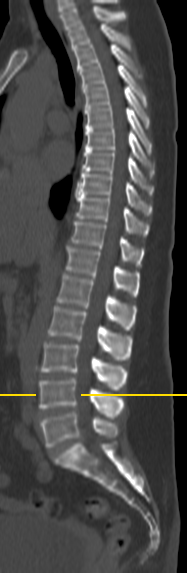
The yellow line on this side view shows where the following axial slice lies.
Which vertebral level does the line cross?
The line crosses the L4 vertebral body.
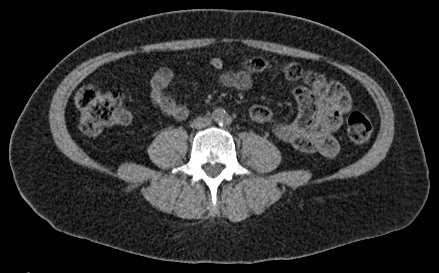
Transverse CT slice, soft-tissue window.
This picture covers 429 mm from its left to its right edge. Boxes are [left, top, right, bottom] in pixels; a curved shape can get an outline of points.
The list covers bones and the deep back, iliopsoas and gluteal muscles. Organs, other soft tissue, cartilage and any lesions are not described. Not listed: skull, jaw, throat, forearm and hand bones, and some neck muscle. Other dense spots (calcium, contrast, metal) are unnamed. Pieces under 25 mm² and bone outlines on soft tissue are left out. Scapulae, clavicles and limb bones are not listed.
L4 vertebra: outline 208,128 227,131 233,141 234,158 247,170 241,174 232,172 230,178 223,178 216,187 214,203 204,178 194,178 184,170 172,170 189,163 195,135. Left deep back muscles: [220, 176, 278, 220]. Right deep back muscles: [145, 176, 210, 217]. The left psoas is at [240, 133, 278, 170]. Right psoas at [151, 128, 187, 166].